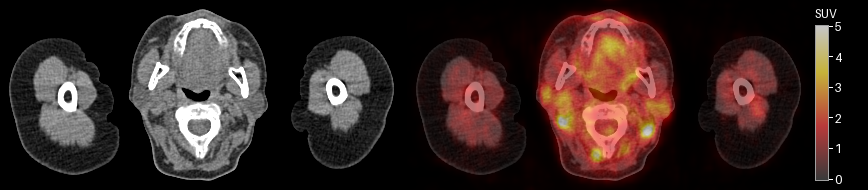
18F-FDG PET/CT, axial slice; CT on the left, PET fused with CT on the right.
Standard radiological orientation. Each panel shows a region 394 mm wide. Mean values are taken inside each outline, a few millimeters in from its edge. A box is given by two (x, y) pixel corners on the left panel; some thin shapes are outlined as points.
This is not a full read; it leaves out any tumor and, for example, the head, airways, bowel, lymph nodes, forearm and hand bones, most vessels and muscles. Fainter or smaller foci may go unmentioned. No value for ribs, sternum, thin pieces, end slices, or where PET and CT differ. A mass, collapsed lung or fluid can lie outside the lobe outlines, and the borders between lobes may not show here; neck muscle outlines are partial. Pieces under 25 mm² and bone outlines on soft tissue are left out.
Level of the upper cervical spine.
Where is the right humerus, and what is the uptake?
At (58, 82)-(76, 111); SUVmean 1.1.
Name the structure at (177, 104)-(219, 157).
Cervical vertebra, SUVmean 1.9.
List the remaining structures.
Left humerus: (326, 78)-(346, 104); SUVmean 0.9
Focal uptake at the level of the upper neck, far left of the midline, at (235, 124)-(245, 136): peak above SUV 5, the top of the scale. A focus of increased uptake lies at the level of the upper neck, right of the midline, beside the spine, at (151, 116)-(162, 126); peak above SUV 5, the top of the scale. There is a focus of increased uptake at the level of the upper neck, near the midline, next to the spine (peak SUV 4.7 in this picture), at (186, 151)-(192, 159).